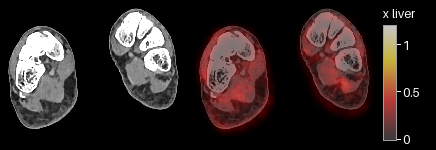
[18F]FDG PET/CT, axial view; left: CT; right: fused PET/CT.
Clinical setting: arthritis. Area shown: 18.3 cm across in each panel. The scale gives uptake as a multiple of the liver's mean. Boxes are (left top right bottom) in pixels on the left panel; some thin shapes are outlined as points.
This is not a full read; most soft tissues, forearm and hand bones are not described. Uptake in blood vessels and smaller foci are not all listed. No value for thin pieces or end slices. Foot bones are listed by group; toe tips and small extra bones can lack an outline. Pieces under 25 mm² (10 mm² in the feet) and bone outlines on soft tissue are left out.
Ankle or foot level.
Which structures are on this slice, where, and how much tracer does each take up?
Left tarsal bones (117 12 170 72): about 0.1 x liver. Right tarsal bones (16 30 62 94): about 0.1 x liver.